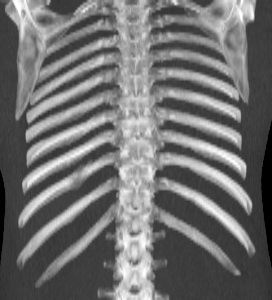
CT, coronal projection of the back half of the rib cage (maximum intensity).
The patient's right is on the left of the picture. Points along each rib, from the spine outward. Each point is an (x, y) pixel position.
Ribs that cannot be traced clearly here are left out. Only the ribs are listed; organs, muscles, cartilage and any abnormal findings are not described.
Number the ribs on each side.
Right rib 1: (81, 8)
Right rib 2: (81, 17)
Left rib 2: (160, 4) (201, 8)
Right rib 3: (103, 25) (83, 32) (63, 41)
Left rib 3: (161, 21) (182, 19)
Right rib 4: (104, 41) (84, 51) (64, 61)
Left rib 4: (162, 36) (183, 37) (204, 41)
Right rib 5: (105, 58) (85, 68) (64, 78)
Left rib 5: (164, 54) (184, 54) (205, 60)
Right rib 6: (105, 75) (84, 87) (64, 96)
Left rib 6: (164, 73) (184, 74) (205, 80)
Right rib 7: (106, 97) (85, 106) (65, 116)
Left rib 7: (164, 91) (185, 95) (206, 102)
Right rib 8: (107, 115) (86, 126) (66, 137)
Left rib 8: (165, 114) (186, 118) (207, 127)
Right rib 9: (107, 136) (86, 148) (66, 159)
Left rib 9: (166, 135) (186, 141) (207, 149)
Right rib 10: (107, 158) (86, 171) (65, 184)
Left rib 10: (166, 159) (186, 161) (207, 172)
Right rib 11: (106, 186) (85, 202) (64, 217)
Left rib 11: (165, 183) (185, 191) (206, 204)
Right rib 12: (105, 219) (84, 242) (63, 258)
Left rib 12: (164, 216) (184, 227) (205, 242)